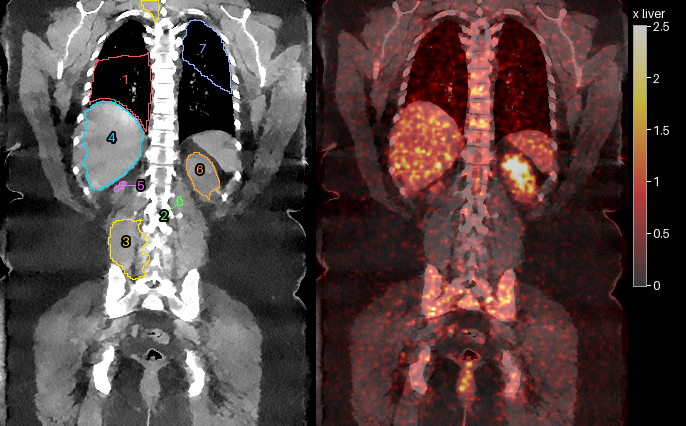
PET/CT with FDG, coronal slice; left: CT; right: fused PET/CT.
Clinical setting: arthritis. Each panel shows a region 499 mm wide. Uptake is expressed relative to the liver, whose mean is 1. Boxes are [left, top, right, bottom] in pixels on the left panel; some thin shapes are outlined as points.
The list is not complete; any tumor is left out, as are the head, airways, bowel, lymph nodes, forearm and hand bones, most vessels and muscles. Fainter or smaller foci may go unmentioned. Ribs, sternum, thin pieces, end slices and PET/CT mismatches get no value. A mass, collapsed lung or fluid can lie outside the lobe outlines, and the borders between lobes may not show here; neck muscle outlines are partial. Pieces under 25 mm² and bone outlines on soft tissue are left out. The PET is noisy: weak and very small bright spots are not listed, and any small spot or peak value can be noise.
The plane lies in the back part of the trunk.
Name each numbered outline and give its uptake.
1: lower lobe of the right lung, about 0.4 x liver
2: left psoas muscle
3: right paraspinal muscles, about 0.2 x liver
4: liver, mean uptake on this slice 1.0 times the whole liver's mean
5: right kidney
6: left kidney, above the display maximum of 2.5 x liver
7: upper lobe of the left lung, about 0.3 x liver
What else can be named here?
Lower lobe of the left lung: [178, 61, 234, 140]; about 0.4 x liver
Upper lobe of the right lung: [98, 19, 148, 59]; about 0.3 x liver
Spleen: [193, 130, 236, 170]; about 0.8 x liver
Left paraspinal muscles: [161, 215, 203, 276] and [167, 0, 184, 18]; about 0.2 x liver
Left gluteus maximus: [207, 286, 259, 425]; about 0.3 x liver
Right gluteus maximus: [37, 281, 95, 425]; about 0.2 x liver
Left iliac bone: [180, 267, 198, 319]; about 1.0 x liver
Left pelvic bone: [186, 350, 204, 395]; about 0.8 x liver
Right iliac bone: [105, 264, 125, 316]; about 0.9 x liver
Right pelvic bone: [93, 345, 113, 394]; about 0.6 x liver
Sacrum: [119, 282, 148, 314] and outline 166,285 173,286 174,296 183,302 181,318 170,308 168,296 160,293 156,288 157,286 163,287 and [142, 295, 163, 309]; about 1.0 x liver
Left scapula: outline 222,6 229,14 238,17 242,16 246,7 248,7 249,14 245,20 245,28 256,40 258,60 265,69 265,80 262,85 255,42 244,30 243,24 238,19 227,14
Right scapula: outline 77,1 80,2 85,10 95,9 101,1 101,4 97,9 88,11 82,17 80,25 71,35 67,44 66,56 62,60 61,75 58,78 58,61 65,55 68,36 79,23 81,15 77,8
Vertebrae (parts of 17 levels): [161, 6, 165, 14] and [144, 10, 151, 18] and [179, 10, 182, 15] and [154, 16, 172, 26] and [169, 25, 179, 35] and [152, 27, 162, 36] and [170, 35, 173, 50] and [154, 36, 158, 45] and [154, 52, 173, 65] and [154, 69, 172, 81] and [154, 84, 173, 96] and [154, 99, 174, 113] and [152, 114, 174, 128] and [151, 130, 174, 144] and [149, 147, 173, 161] and [149, 165, 156, 180] and [164, 166, 172, 181] and [146, 185, 154, 209] and [163, 186, 173, 210] and outline 149,202 150,202 151,204 150,206 150,208 151,209 150,214 151,215 156,215 157,214 159,214 163,219 166,215 166,205 168,205 169,206 169,208 171,211 171,213 173,215 171,216 169,214 168,214 165,216 165,230 164,231 160,229 160,226 159,225 159,222 158,221 156,221 155,222 155,224 153,227 153,229 152,229 150,231 149,231 149,230 147,229 147,225 149,224 149,221 151,220 151,216 149,215 149,214 147,213 146,211 144,211 144,209 147,205 147,204 149,203 and [175, 212, 181, 218] and [142, 224, 145, 230] and [168, 226, 171, 233] and [149, 234, 160, 248] and [151, 252, 159, 264] and outline 154,271 161,279 167,279 167,284 161,284 161,282 156,278 149,278 140,283 141,277 146,279 147,277 151,276 152,272; about 0.9 x liver
Right ribs: [115, 10, 138, 20] and [146, 26, 151, 33] and [97, 36, 104, 43] and [144, 36, 151, 45] and [90, 51, 97, 59] and [150, 51, 154, 59] and [152, 65, 153, 71] and [87, 69, 93, 75] and [84, 82, 90, 90] and [82, 96, 88, 104] and [77, 115, 82, 123] and [73, 137, 78, 145] and [146, 150, 148, 156] and [73, 167, 76, 174] and [146, 171, 148, 175] and [83, 187, 88, 194]
Left ribs: [188, 10, 205, 16] and [179, 24, 185, 30] and [219, 34, 228, 43] and [175, 37, 181, 48] and [173, 50, 177, 60] and [230, 56, 234, 65] and [232, 74, 237, 83] and [233, 90, 238, 98] and [232, 104, 238, 111] and [235, 120, 239, 129] and [235, 142, 240, 150] and [235, 172, 240, 180] and [222, 194, 227, 201]
On PET there is increased uptake at [186, 156, 212, 188], in or next to the left kidney (peak above the display maximum of 2.5 x liver).